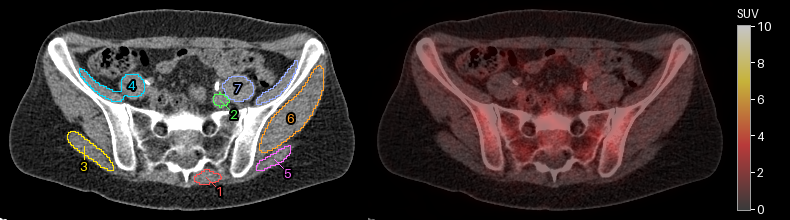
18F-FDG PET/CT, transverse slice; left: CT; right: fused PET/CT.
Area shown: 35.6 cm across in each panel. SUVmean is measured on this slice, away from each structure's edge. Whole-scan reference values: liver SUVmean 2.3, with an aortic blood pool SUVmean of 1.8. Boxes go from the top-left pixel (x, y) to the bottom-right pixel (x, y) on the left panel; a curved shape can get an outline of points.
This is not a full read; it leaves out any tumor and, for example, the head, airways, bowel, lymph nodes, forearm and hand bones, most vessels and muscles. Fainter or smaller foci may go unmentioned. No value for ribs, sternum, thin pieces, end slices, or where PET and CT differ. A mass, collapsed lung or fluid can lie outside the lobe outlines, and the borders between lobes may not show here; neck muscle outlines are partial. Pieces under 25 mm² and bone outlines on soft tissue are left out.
The slice passes through the pelvis.
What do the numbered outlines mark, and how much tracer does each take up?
1: left deep back muscles
2: left iliac vein
3: right gluteus maximus, SUVmean 0.6
4: right iliopsoas, SUVmean 0.8
5: left gluteus maximus, SUVmean 0.5
6: left gluteus medius, SUVmean 0.8
7: left psoas and iliacus, SUVmean 1.0
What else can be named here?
Left iliac artery: (214, 82) to (223, 88)
Right iliac artery: (144, 77) to (153, 85)
Right iliac vein: (145, 86) to (155, 96)
Right deep back muscles: (145, 168) to (180, 184); SUVmean 0.7
Right gluteus medius: outline (48, 68) (63, 77) (98, 112) (109, 129) (106, 145) (94, 141) (78, 122) (60, 110) (51, 95); SUVmean 0.8
Left ilium: outline (311, 37) (321, 43) (323, 51) (300, 84) (267, 117) (256, 139) (250, 167) (243, 175) (233, 176) (231, 160) (237, 136) (244, 125) (245, 111) (266, 105) (281, 95) (293, 79) (305, 42); SUVmean 1.9
Right ilium: outline (56, 37) (63, 37) (73, 67) (94, 92) (108, 102) (124, 103) (135, 157) (132, 170) (119, 167) (114, 159) (110, 126) (102, 108) (54, 64) (48, 45); SUVmean 1.9
Sacrum: (127, 106) to (244, 181); SUVmean 1.9